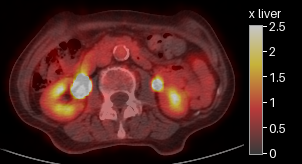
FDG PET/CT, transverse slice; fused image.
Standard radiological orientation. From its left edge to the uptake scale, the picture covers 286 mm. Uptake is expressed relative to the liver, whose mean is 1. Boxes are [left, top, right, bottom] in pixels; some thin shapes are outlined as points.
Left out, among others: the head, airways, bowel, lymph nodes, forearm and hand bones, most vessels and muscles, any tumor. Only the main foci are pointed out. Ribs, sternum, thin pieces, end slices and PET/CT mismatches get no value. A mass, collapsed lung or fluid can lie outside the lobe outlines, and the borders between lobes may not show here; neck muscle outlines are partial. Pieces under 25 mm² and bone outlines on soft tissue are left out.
The slice passes through the abdomen.
Left kidney, [158, 85, 188, 117], mean uptake 1.4 times the liver's. Right kidney, [40, 77, 83, 120], mean uptake 1.4 times the liver's. Aorta [113, 45, 129, 60]: mean uptake 0.9 times the liver's. Inferior vena cava at [95, 53, 109, 66]. Left deep back muscles, [128, 111, 173, 138], mean uptake 0.3 times the liver's. Right deep back muscles [67, 117, 115, 140]: mean uptake 0.4 times the liver's. The left psoas is at [140, 72, 153, 101], mean uptake 0.3 times the liver's. The right psoas is at [88, 80, 98, 106]. Vertebrae (parts of two levels), [99, 67, 144, 119] and [124, 107, 133, 116] and [106, 109, 115, 118] and [118, 126, 124, 137], mean uptake 0.6 times the liver's.
Increased uptake in or close to the left kidney lies at [152, 78, 162, 90] and [171, 93, 178, 103]; brightest of these: peak above 2.5 times the liver's mean, the top of the scale. Increased uptake in or close to the right kidney lies at [55, 86, 63, 93] and [71, 73, 91, 98]; highest among them: peak above 2.5 times the liver's mean, the top of the scale.